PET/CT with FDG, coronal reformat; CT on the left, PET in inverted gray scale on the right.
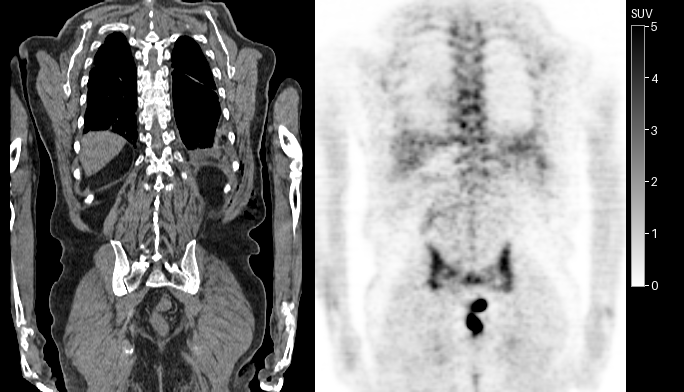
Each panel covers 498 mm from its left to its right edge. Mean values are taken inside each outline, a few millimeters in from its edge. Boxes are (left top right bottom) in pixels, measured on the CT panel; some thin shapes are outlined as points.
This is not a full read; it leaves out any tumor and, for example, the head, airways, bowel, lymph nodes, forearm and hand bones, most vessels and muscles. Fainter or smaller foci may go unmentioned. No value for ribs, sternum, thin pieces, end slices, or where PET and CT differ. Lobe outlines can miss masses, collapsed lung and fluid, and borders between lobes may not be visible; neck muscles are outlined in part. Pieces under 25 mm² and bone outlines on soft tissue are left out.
The plane lies in the back part of the trunk.
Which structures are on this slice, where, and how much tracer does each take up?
The liver is at (80 131 125 175), SUVmean about 2.2. The left lower lobe is at (173 69 222 149), SUVmean about 0.6 away from the focus. Right lower lobe (84 56 136 145): SUVmean about 0.8. Left upper lobe, (171 38 215 89), SUVmean about 0.4. The right upper lobe is at (94 34 129 65), SUVmean about 0.5. Left deep back muscles (160 178 200 258) and (154 9 172 37): SUVmean about 0.9. Right deep back muscles, (117 178 152 256) and (129 9 148 37), SUVmean about 1.2 away from the focus. Left gluteus maximus, (190 257 250 391), SUVmean about 0.7. Right gluteus maximus, (68 270 130 391), SUVmean about 0.8. Left gluteus medius at (196 246 206 263). Right gluteus medius (95 244 114 284): SUVmean about 0.9. The left ilium is at (181 240 198 293), SUVmean about 3.8. Right ilium (110 240 128 295): SUVmean about 3.7. Right ischium at (126 351 131 352). Sacrum, (145 263 187 290) and (124 261 148 292), SUVmean about 2.7. Left humerus, (279 124 301 170), SUVmean about 0.8. The right humerus is at (10 137 20 172), SUVmean about 0.9. Left scapula at outline 206,11 208,11 226,49 228,63 234,68 230,78 227,72 227,56 218,40 213,23 207,16. The right scapula is at outline 88,21 90,25 84,32 81,48 75,54 72,67 69,69 69,93 66,95 63,86 67,80 71,56 79,46 82,38 83,30 81,26. Vertebrae (parts of 16 levels), (149 11 151 16) and (150 23 152 29) and (131 26 134 31) and (146 32 158 42) and (155 38 169 50) and (136 39 150 52) and (157 51 161 65) and (143 53 147 65) and (141 71 150 85) and (154 71 162 85) and (141 86 164 100) and (143 101 166 115) and (159 116 165 128) and (145 118 151 128) and (162 131 168 143) and (145 133 150 145) and (145 148 172 173) and (168 165 172 175) and (145 167 149 175) and (182 173 186 179) and (154 176 162 190) and (145 184 147 188) and (169 186 172 188) and (155 197 158 209) and (153 212 156 222) and (155 225 158 239) and (155 240 158 250) and (152 253 159 258), SUVmean about 3.0. Right ribs at (99 23 126 33) and (129 38 135 44) and (91 41 99 50) and (135 51 140 59) and (84 58 91 68) and (137 66 142 76) and (82 77 87 85) and (137 81 141 91) and (80 96 85 104) and (138 98 142 108) and (139 114 142 123) and (77 116 83 128) and (140 133 144 142) and (74 143 79 151) and (135 156 142 164) and (73 169 80 179) and (85 193 92 202). Left ribs at (169 34 176 40) and (193 36 205 42) and (163 51 169 59) and (206 51 213 59) and (162 66 167 74) and (212 68 219 80) and (163 79 167 89) and (218 88 224 98) and (165 94 169 104) and (223 109 227 119) and (166 111 169 121) and (169 131 173 140) and (229 133 234 143) and (174 152 181 160) and (232 161 237 170) and (224 184 229 192).
A focus of increased uptake lies at the edge of the left lower lobe, at (193 141 215 149); peak SUV 3.4 in this picture. There is a focus of increased uptake in the right deep back muscles (peak SUV 3.3 in this picture), at (135 28 142 35).
Further areas of uptake in the abdomen or pelvis: (151 298 170 335); peak over SUV 5, where the scale ends.